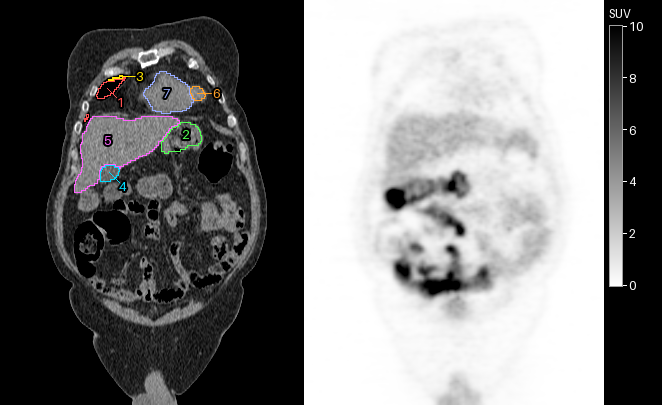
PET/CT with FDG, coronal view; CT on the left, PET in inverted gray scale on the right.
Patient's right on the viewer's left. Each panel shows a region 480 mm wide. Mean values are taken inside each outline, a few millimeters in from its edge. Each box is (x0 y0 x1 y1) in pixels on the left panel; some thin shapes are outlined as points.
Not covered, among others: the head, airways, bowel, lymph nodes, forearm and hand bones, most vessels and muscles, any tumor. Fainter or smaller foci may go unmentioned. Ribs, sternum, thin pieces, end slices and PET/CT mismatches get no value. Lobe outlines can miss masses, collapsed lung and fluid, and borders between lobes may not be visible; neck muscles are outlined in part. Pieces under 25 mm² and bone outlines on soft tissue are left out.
The plane lies in the front part of the trunk.
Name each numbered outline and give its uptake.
1: right middle lobe
2: stomach, SUVmean 1.9, below the liver
3: right upper lobe
4: gallbladder, SUVmean 2.2, below the liver
5: liver, SUVmean 2.7
6: myocardium
7: right ventricle, SUVmean 1.2, below the liver
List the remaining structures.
Sternum: (138 49 157 66)
Right ribs: (90 86 96 95) and (82 101 87 110) and (74 122 81 132)
Left ribs: (189 58 197 66) and (207 77 213 83) and (218 92 224 102) and (229 116 235 125)
There is also increased uptake at (104 242 118 252) (peak SUV 7.0 in this picture), outside the named organs. Uptake is also increased at (89 244 186 297), (79 171 164 211) and (118 204 160 235) (brightest of these: peak above SUV 10, the top of the scale).